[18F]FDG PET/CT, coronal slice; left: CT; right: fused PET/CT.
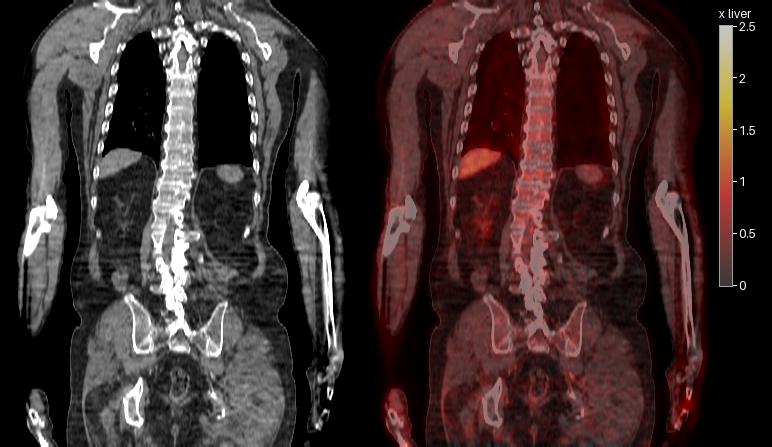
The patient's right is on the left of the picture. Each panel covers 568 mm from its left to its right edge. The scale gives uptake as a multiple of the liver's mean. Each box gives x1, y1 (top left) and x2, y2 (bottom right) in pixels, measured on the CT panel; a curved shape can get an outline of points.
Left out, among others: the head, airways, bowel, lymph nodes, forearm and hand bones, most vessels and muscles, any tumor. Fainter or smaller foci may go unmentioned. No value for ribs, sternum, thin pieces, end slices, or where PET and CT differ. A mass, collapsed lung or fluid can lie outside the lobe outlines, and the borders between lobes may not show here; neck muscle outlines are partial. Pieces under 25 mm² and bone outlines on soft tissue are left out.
The plane lies in the back part of the trunk.
| Structure | Location | Uptake |
|---|---|---|
| liver | x1=100 y1=150 x2=140 y2=177 | mean uptake on this slice 1.0 times the whole liver's mean |
| left lower lobe | x1=198 y1=38 x2=252 y2=165 | mean uptake 0.3 times the liver's |
| right lower lobe | x1=103 y1=59 x2=164 y2=165 | mean uptake 0.4 times the liver's |
| left upper lobe | x1=216 y1=34 x2=227 y2=40 | - |
| right upper lobe | x1=118 y1=34 x2=157 y2=83 | mean uptake 0.3 times the liver's |
| spleen | x1=217 y1=166 x2=243 y2=183 | - |
| left deep back muscles | x1=189 y1=266 x2=221 y2=321 and x1=182 y1=0 x2=203 y2=27 | mean uptake 0.3 times the liver's |
| right deep back muscles | x1=153 y1=0 x2=174 y2=27 | mean uptake 0.3 times the liver's |
| left gluteus maximus | x1=225 y1=328 x2=280 y2=446 | mean uptake 0.2 times the liver's |
| right gluteus maximus | x1=85 y1=344 x2=113 y2=393 | mean uptake 0.3 times the liver's |
| left gluteus medius | x1=225 y1=306 x2=245 y2=346 | mean uptake 0.2 times the liver's |
| right gluteus medius | x1=97 y1=300 x2=132 y2=355 | mean uptake 0.3 times the liver's |
| right psoas | x1=140 y1=222 x2=150 y2=280 | mean uptake 0.3 times the liver's |
| left ilium | x1=203 y1=303 x2=227 y2=355 | mean uptake 0.4 times the liver's |
| left hip bone | x1=209 y1=388 x2=217 y2=399 | - |
| left ischium | x1=217 y1=403 x2=224 y2=418 | - |
| right ilium | x1=124 y1=294 x2=152 y2=352 | mean uptake 0.4 times the liver's |
| right hip bone | x1=123 y1=378 x2=143 y2=427 | mean uptake 0.2 times the liver's |
| sacrum | x1=151 y1=319 x2=208 y2=355 | mean uptake 0.4 times the liver's |
| left humerus | x1=297 y1=181 x2=310 y2=208 | mean uptake 0.2 times the liver's |
| right humerus | x1=45 y1=194 x2=56 y2=221 | mean uptake 0.1 times the liver's |
| left scapula | outline 228,3 234,9 236,16 239,16 240,19 248,19 256,31 257,40 261,41 262,44 268,44 270,50 268,58 264,58 250,25 246,24 245,21 238,21 234,15 231,15 229,9 226,8 | - |
| right scapula | outline 94,3 110,3 111,6 117,6 118,9 133,9 133,12 130,12 129,15 121,15 115,22 114,27 110,27 106,31 103,46 97,56 97,62 94,62 92,58 90,44 97,44 98,41 102,40 108,22 105,13 | mean uptake 0.3 times the liver's |
| vertebrae (parts of 17 levels) | x1=175 y1=3 x2=179 y2=12 and x1=175 y1=16 x2=183 y2=27 and x1=194 y1=22 x2=203 y2=30 and x1=159 y1=28 x2=193 y2=40 and x1=168 y1=41 x2=179 y2=52 and x1=185 y1=41 x2=197 y2=52 and x1=171 y1=53 x2=179 y2=74 and x1=184 y1=56 x2=193 y2=74 and x1=169 y1=75 x2=192 y2=93 and x1=168 y1=94 x2=191 y2=108 and x1=168 y1=109 x2=174 y2=124 and x1=180 y1=109 x2=191 y2=124 and x1=163 y1=128 x2=191 y2=146 and x1=164 y1=147 x2=192 y2=165 and x1=161 y1=166 x2=192 y2=187 and x1=154 y1=184 x2=187 y2=208 and x1=151 y1=209 x2=182 y2=230 and x1=175 y1=228 x2=198 y2=246 and x1=151 y1=231 x2=163 y2=252 and x1=171 y1=244 x2=187 y2=283 and x1=156 y1=256 x2=166 y2=274 and x1=198 y1=256 x2=202 y2=262 and x1=183 y1=272 x2=189 y2=283 and x1=168 y1=275 x2=172 y2=287 and x1=151 y1=275 x2=186 y2=308 and x1=166 y1=300 x2=168 y2=305 and x1=175 y1=303 x2=183 y2=318 | mean uptake 0.5 times the liver's |
| right ribs | x1=151 y1=31 x2=159 y2=37 and x1=117 y1=44 x2=125 y2=52 and x1=159 y1=44 x2=164 y2=49 and x1=163 y1=56 x2=169 y2=65 and x1=111 y1=63 x2=117 y2=74 and x1=167 y1=69 x2=170 y2=80 and x1=109 y1=84 x2=116 y2=96 and x1=105 y1=103 x2=111 y2=115 and x1=102 y1=122 x2=108 y2=133 and x1=98 y1=141 x2=103 y2=152 and x1=93 y1=166 x2=97 y2=177 and x1=92 y1=197 x2=95 y2=208 and x1=97 y1=231 x2=99 y2=237 | - |
| left ribs | x1=204 y1=22 x2=217 y2=30 and x1=226 y1=31 x2=239 y2=40 and x1=200 y1=38 x2=206 y2=46 and x1=242 y1=53 x2=249 y2=62 and x1=194 y1=53 x2=199 y2=65 and x1=192 y1=72 x2=196 y2=80 and x1=246 y1=75 x2=251 y2=83 and x1=248 y1=94 x2=255 y2=105 and x1=251 y1=113 x2=257 y2=124 and x1=251 y1=131 x2=256 y2=146 and x1=253 y1=159 x2=258 y2=171 and x1=255 y1=194 x2=259 y2=205 and x1=245 y1=228 x2=249 y2=237 | - |